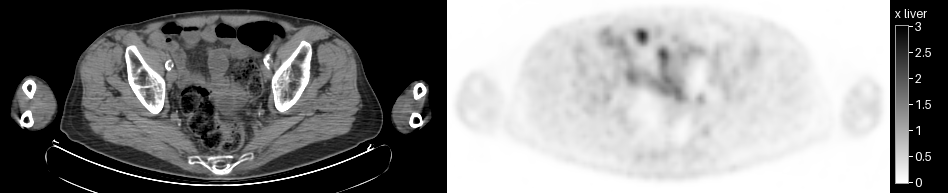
18F-FDG PET/CT, axial slice; left: CT; right: PET, darker meaning more uptake.
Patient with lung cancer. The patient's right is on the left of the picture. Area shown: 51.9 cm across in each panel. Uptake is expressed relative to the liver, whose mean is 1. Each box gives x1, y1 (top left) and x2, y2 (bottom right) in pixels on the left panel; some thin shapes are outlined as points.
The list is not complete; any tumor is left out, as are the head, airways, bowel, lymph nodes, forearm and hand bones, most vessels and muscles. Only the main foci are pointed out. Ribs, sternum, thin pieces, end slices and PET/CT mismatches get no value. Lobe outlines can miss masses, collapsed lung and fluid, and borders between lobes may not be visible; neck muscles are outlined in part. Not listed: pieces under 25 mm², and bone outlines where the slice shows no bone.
The slice passes through the pelvis.
| Structure | Location | Uptake |
|---|---|---|
| left external iliac artery | x1=263 y1=55 x2=271 y2=67 | - |
| right external iliac artery | x1=165 y1=60 x2=173 y2=70 | - |
| left external iliac vein | x1=262 y1=66 x2=270 y2=79 | - |
| right iliac vein | x1=167 y1=70 x2=175 y2=81 | - |
| left gluteus maximus | outline 347,111 352,119 344,132 311,141 269,162 259,161 259,156 265,150 302,123 | about 0.2 x liver |
| right gluteus maximus | outline 89,108 119,119 166,143 184,158 186,165 176,165 154,154 100,135 87,121 86,112 | about 0.3 x liver |
| left gluteus medius | x1=296 y1=50 x2=356 y2=119 | about 0.3 x liver |
| right gluteus medius | x1=83 y1=52 x2=121 y2=113 and x1=137 y1=120 x2=145 y2=127 | about 0.4 x liver |
| left gluteus minimus | outline 322,45 331,50 328,75 309,100 297,105 315,73 317,50 | about 0.3 x liver |
| right gluteus minimus | outline 112,47 119,52 121,75 137,98 139,107 124,98 107,79 105,57 107,50 | about 0.4 x liver |
| left iliopsoas muscle | outline 304,28 315,29 318,32 317,37 301,41 285,61 277,65 275,58 279,48 | about 0.3 x liver |
| right iliopsoas muscle | outline 127,34 136,36 147,47 161,54 160,74 148,65 135,47 124,42 123,36 | about 0.5 x liver |
| left iliac bone | x1=272 y1=41 x2=311 y2=111 | about 0.5 x liver |
| right iliac bone | x1=125 y1=46 x2=164 y2=113 | about 0.6 x liver |
| sacrum | x1=188 y1=153 x2=252 y2=173 | about 0.3 x liver |
There is also increased uptake at x1=192 y1=32 x2=198 y2=40 (up to 2.6 x liver), outside the named organs.